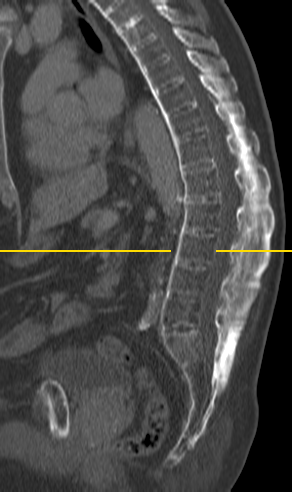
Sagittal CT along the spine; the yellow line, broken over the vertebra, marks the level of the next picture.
Level: L3.
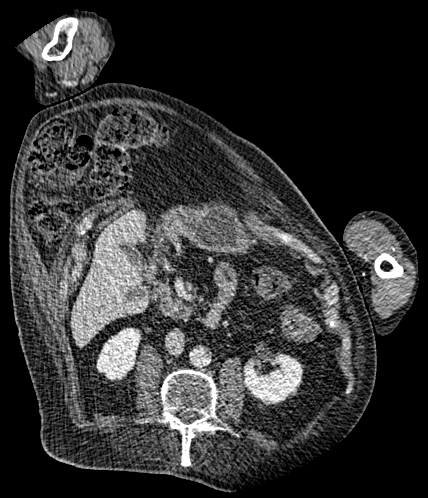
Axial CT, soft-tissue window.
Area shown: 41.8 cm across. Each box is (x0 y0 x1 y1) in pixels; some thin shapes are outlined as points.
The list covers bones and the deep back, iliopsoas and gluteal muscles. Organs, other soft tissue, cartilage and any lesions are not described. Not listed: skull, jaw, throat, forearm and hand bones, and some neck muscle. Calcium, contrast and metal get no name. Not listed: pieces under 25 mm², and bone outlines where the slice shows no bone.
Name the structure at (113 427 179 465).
Right paraspinal muscles.
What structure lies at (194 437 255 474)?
Left paraspinal muscles.
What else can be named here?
Right humerus: (41 17 78 60)
Left humerus: (374 253 402 278)
Left psoas muscle: (220 360 242 420)
Right psoas muscle: (134 346 161 410)
L3: outline 177,371 195,371 212,379 215,416 238,435 218,428 212,432 195,431 188,444 187,465 182,463 182,433 169,422 157,419 165,412 163,382 169,374 and (137 419 147 422)